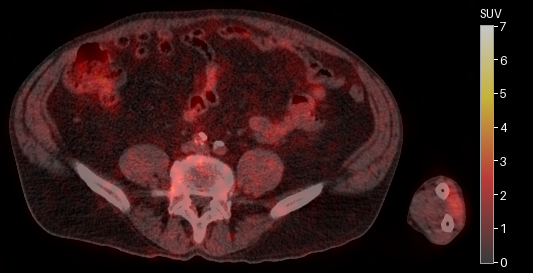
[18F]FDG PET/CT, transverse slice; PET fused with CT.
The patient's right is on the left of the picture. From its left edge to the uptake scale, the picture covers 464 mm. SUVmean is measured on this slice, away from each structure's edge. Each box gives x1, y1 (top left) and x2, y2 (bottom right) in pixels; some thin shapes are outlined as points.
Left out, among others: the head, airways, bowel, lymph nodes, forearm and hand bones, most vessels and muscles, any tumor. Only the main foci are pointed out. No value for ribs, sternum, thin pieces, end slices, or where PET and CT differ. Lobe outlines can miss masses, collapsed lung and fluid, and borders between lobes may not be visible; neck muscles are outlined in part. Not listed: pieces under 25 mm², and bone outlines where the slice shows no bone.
Lower abdomen, at the iliac crests.
Left common iliac artery: x1=213 y1=140 x2=227 y2=155. Right common iliac artery: x1=191 y1=133 x2=206 y2=144. Left common iliac vein: x1=194 y1=145 x2=209 y2=153. The right common iliac vein is at x1=181 y1=142 x2=193 y2=152. Left deep back muscles, x1=208 y1=219 x2=267 y2=253, SUVmean 0.8. Right deep back muscles x1=133 y1=210 x2=189 y2=250: SUVmean 0.8. Left psoas, x1=236 y1=148 x2=280 y2=192, SUVmean 1.3. Right psoas x1=121 y1=145 x2=167 y2=182: SUVmean 1.1. Left ilium, outline 321,182 323,187 320,193 303,206 278,218 271,218 271,208 279,200, SUVmean 0.8. Right ilium, outline 76,160 96,176 120,188 126,194 129,210 122,212 101,193 91,189 74,169, SUVmean 0.8. Vertebrae (parts of two levels), x1=151 y1=156 x2=232 y2=218 and outline 182,207 189,208 194,219 200,219 211,208 215,208 221,218 207,222 204,236 198,241 193,236 193,225 183,215 176,213, SUVmean 1.3.